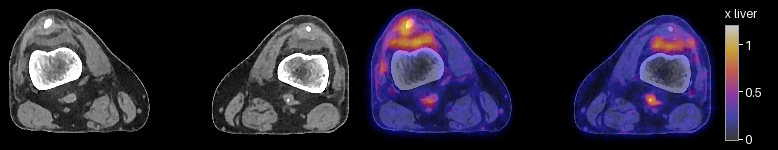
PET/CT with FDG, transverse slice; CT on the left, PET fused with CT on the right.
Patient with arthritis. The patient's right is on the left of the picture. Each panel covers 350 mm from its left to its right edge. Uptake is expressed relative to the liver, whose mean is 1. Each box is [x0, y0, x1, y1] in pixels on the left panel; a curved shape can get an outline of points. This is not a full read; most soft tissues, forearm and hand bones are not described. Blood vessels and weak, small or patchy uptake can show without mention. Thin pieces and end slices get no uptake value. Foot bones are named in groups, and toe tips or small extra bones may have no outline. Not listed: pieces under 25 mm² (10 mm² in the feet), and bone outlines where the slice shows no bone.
The slice passes through the thighs.
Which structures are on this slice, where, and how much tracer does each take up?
[{"structure": "left femur", "location": "[277, 52, 329, 91]", "uptake": "mean uptake 0.1 times the liver's"}, {"structure": "right femur", "location": "[29, 46, 81, 88]", "uptake": "mean uptake 0.1 times the liver's"}, {"structure": "right patella", "location": "[44, 19, 51, 27]"}]
A focus of increased uptake lies in the right thigh, next to the right femur, at [31, 20, 67, 46]; peak uptake 1.0 times the liver's mean. Blood vessels and other physiologic uptake can look like this, as can disease.